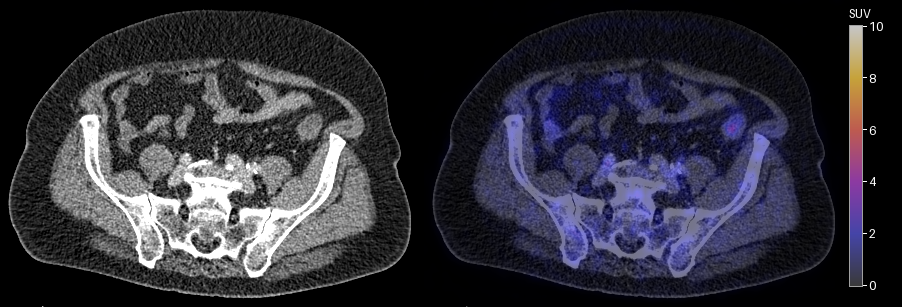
[18F]FDG PET/CT, axial view; left: CT; right: fused PET/CT.
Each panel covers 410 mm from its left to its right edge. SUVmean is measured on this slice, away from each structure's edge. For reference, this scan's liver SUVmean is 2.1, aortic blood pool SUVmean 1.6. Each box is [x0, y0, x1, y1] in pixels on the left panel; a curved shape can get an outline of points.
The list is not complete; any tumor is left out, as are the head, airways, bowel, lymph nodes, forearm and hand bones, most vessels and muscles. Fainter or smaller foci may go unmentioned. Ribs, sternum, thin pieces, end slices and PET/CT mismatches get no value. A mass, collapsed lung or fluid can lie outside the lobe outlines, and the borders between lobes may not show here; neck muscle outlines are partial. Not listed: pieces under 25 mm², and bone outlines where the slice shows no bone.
Pelvis.
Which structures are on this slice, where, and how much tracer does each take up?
On this slice:
- Left iliac artery: [246, 162, 259, 174]
- Right iliac artery: [180, 153, 190, 164]
- Left iliac vein: [226, 155, 256, 194]; SUVmean 1.3, below the liver
- Right iliac vein: [170, 164, 185, 184]
- Left deep back muscles: [210, 261, 238, 278]; SUVmean 0.6
- Right deep back muscles: [165, 253, 196, 275]; SUVmean 0.7
- Left gluteus maximus: [271, 247, 339, 277]; SUVmean 0.5
- Right gluteus maximus: [86, 233, 132, 260]; SUVmean 0.6
- Left gluteus medius: outline 353,161 358,162 366,173 369,223 358,231 330,238 301,251 279,254 280,245 300,225 329,210 339,200; SUVmean 0.7
- Right gluteus medius: outline 65,147 72,153 76,170 85,184 130,224 133,235 128,240 76,217 54,200 49,178 57,153; SUVmean 0.6
- Left gluteus minimus: outline 343,151 346,151 349,160 341,187 332,203 320,207 330,194 337,162
- Right gluteus minimus: [76, 135, 92, 183]
- Left iliopsoas: [260, 139, 330, 207]; SUVmean 0.7
- Right iliopsoas: [99, 138, 173, 194]; SUVmean 0.6
- Left ilium: outline 331,133 338,135 344,144 339,151 329,194 284,236 273,250 264,271 251,277 243,264 248,245 263,231 270,218 268,213 274,208 292,210 313,194 330,160; SUVmean 1.2
- Right ilium: outline 86,115 98,115 98,160 105,180 123,195 147,196 148,214 162,239 161,257 152,267 139,261 137,235 125,211 89,174 85,135 80,121; SUVmean 1.4
- Sacrum: [151, 175, 269, 260]; SUVmean 1.2